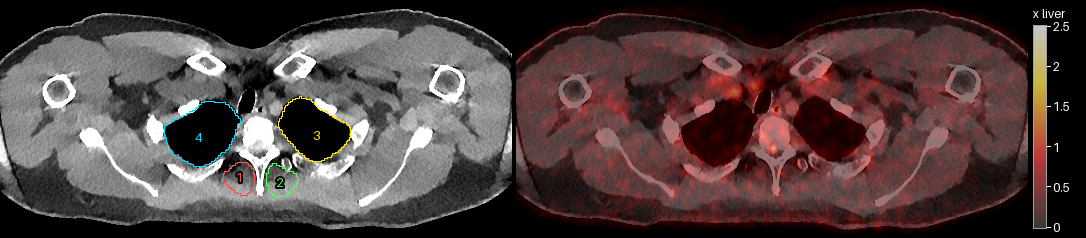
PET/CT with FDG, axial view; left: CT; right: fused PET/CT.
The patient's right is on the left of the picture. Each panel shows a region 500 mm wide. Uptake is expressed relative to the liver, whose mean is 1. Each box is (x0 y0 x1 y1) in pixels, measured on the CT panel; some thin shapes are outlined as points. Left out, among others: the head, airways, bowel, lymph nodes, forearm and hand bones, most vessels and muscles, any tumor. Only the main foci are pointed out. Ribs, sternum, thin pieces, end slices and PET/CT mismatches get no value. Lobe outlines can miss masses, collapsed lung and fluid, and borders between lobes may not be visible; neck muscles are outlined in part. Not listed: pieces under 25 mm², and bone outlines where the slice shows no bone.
The slice passes through the thoracic inlet.
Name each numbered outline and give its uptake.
1: right deep back muscles, mean uptake 0.4 times the liver's
2: left deep back muscles, mean uptake 0.3 times the liver's
3: left upper lobe, mean uptake 0.2 times the liver's
4: right upper lobe, mean uptake 0.2 times the liver's
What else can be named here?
Left clavicle: (270 52 314 77); mean uptake 0.4 times the liver's
Right clavicle: (189 52 234 75); mean uptake 0.3 times the liver's
Left humerus: (431 64 466 101); mean uptake 0.1 times the liver's
Right humerus: (41 73 74 107); mean uptake 0.2 times the liver's
Left scapula: outline 419,128 429,128 432,133 429,143 423,149 414,150 390,186 362,206 362,199 377,194 396,177 404,163 411,139; mean uptake 0.3 times the liver's
Right scapula: outline 87,128 99,133 112,161 120,170 149,185 157,195 153,196 145,187 133,183 118,172 103,150 87,147 80,137 81,131; mean uptake 0.3 times the liver's
Vertebrae (parts of two levels): (242 119 274 146) and (269 148 277 153) and outline 239,151 251,154 256,161 259,159 263,161 267,154 278,151 277,157 270,160 264,168 261,195 258,192 258,176 255,168 246,158 239,155 and (279 159 291 170); mean uptake 0.6 times the liver's
Right ribs: (178 100 197 116) and (147 117 162 144) and (169 160 221 181)
Left ribs: (315 99 336 116) and (351 120 367 147) and (294 156 353 176)